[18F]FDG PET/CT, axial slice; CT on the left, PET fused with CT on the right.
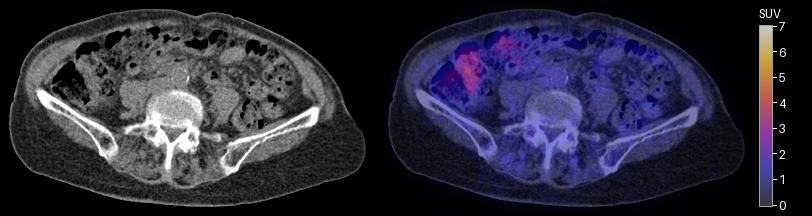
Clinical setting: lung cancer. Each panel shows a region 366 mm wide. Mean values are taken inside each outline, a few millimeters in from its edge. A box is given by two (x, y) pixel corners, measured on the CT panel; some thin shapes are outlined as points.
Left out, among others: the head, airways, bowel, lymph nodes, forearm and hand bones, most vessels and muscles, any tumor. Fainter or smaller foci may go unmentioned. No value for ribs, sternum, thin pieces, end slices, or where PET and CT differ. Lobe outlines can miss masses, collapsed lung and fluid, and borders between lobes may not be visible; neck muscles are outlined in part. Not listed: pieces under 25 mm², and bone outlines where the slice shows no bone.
Lower abdomen, at the iliac crests.
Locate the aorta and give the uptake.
At (171, 69)-(189, 86); SUVmean about 1.4.
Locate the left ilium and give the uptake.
Outline (313, 106) (319, 107) (315, 123) (257, 143) (236, 171) (225, 174) (220, 157) (227, 153) (228, 144) (275, 129); SUVmean about 1.0.
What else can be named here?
Vertebrae (parts of two levels): (173, 92)-(201, 112) and outline (153, 109) (173, 120) (189, 120) (200, 132) (218, 133) (219, 140) (199, 136) (193, 151) (184, 139) (179, 140) (173, 146) (167, 168) (168, 147) (162, 136) (151, 140) (142, 134) (127, 132) (128, 126) (142, 123) and (154, 137)-(164, 145) and (179, 140)-(187, 151); SUVmean about 1.4
Right gluteus medius: outline (48, 112) (61, 115) (81, 127) (92, 140) (92, 146) (88, 148) (71, 139) (48, 119); SUVmean about 0.7
Left iliacus: (245, 121)-(283, 134)
Left gluteus medius: (247, 129)-(307, 163); SUVmean about 0.7
Right ilium: outline (37, 87) (82, 117) (109, 130) (118, 147) (115, 156) (110, 160) (100, 156) (99, 147) (90, 133) (64, 114) (43, 105) (37, 97); SUVmean about 1.0
Right deep back muscles: (119, 143)-(162, 180); SUVmean about 1.0
Left psoas: (211, 87)-(236, 120); SUVmean about 1.0
Left deep back muscles: (174, 157)-(216, 185); SUVmean about 0.9
Right psoas: (119, 81)-(146, 112); SUVmean about 1.0